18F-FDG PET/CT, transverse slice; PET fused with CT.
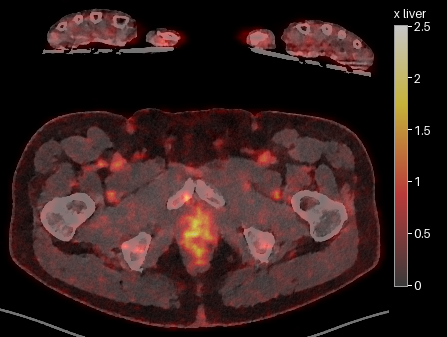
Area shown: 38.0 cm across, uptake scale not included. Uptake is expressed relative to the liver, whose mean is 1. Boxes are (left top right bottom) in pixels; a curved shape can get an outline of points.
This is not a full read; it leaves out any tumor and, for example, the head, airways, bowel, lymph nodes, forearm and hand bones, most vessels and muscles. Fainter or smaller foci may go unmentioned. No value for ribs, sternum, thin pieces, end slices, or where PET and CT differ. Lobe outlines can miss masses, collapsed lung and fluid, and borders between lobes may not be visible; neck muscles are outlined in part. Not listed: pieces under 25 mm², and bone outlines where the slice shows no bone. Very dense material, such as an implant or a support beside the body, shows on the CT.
Pelvic level.
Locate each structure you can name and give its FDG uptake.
| Structure | Location | Uptake |
|---|---|---|
| left gluteus maximus | (221 234 355 305) | mean uptake 0.2 times the liver's |
| right gluteus maximus | outline 41,238 64,254 95,258 116,271 164,281 174,289 175,302 169,307 161,307 115,299 62,279 48,271 39,260 36,244 | mean uptake 0.2 times the liver's |
| left iliopsoas | (287 164 308 185) | mean uptake 0.3 times the liver's |
| right iliopsoas | (79 171 98 190) | mean uptake 0.2 times the liver's |
| left ischium | (243 228 273 262) | mean uptake 0.5 times the liver's |
| left pubic bone | (196 179 225 210) | mean uptake 0.4 times the liver's |
| right ischium | (122 233 150 271) | mean uptake 0.4 times the liver's |
| right pubic bone | (165 179 193 212) | mean uptake 0.7 times the liver's |
| left femur | (291 190 347 241) | mean uptake 0.2 times the liver's |
| right femur | (41 193 95 239) | mean uptake 0.2 times the liver's |